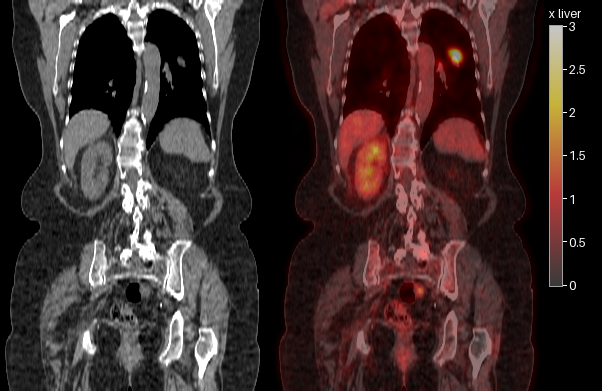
FDG PET/CT, coronal reformat; CT on the left, PET fused with CT on the right.
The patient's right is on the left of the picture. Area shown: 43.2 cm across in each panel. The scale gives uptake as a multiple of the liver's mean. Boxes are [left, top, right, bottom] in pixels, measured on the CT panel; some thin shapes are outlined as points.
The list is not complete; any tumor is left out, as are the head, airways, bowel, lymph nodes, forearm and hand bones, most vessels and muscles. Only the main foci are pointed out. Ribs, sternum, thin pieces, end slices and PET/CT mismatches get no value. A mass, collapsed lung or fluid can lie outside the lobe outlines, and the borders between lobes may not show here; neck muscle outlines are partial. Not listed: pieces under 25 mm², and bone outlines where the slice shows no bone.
The plane lies in the back part of the trunk.
Anatomy and uptake:
- Right kidney: [81, 141, 111, 199]; about 1.4 x liver
- Liver: [64, 109, 109, 177]; mean uptake on this slice 1.0 times the whole liver's mean
- Lower lobe of the left lung: [146, 59, 208, 146]; about 0.3 x liver
- Lower lobe of the right lung: [70, 47, 134, 134]; about 0.3 x liver
- Upper lobe of the left lung: [146, 9, 199, 68]; about 0.3 x liver
- Upper lobe of the right lung: [75, 13, 131, 71]; about 0.3 x liver
- Spleen: [159, 119, 210, 162]; about 0.7 x liver
- Aorta: [141, 44, 160, 118]; about 0.7 x liver
- Left paraspinal muscles: [143, 203, 169, 237] and [139, 0, 151, 5]; about 0.2 x liver
- Right paraspinal muscles: [99, 210, 128, 246] and [113, 0, 128, 8]; about 0.3 x liver
- Right gluteus maximus: [42, 266, 74, 356] and [53, 363, 55, 368]; about 0.3 x liver
- Left gluteus medius: [184, 250, 225, 327]; about 0.2 x liver
- Right gluteus medius: [79, 244, 93, 277]; about 0.3 x liver
- Right psoas muscle: [113, 175, 118, 193]
- Left iliac bone: [166, 241, 191, 299]; about 0.6 x liver
- Left pelvic bone: [160, 310, 183, 365]; about 0.4 x liver
- Right iliac bone: [89, 241, 106, 287]; about 0.6 x liver
- Right ischium: [83, 328, 95, 352]
- Sacrum: [102, 250, 169, 287]; about 0.5 x liver
- Left clavicle: [189, 0, 192, 2]
- Right clavicle: [70, 0, 79, 2]
- Left femur: [195, 328, 216, 381]; about 0.2 x liver
- Left humerus: [220, 0, 223, 5]
- Left scapula: outline 205,0 219,0 221,6 213,19 217,50 217,87 214,87 215,47 211,25 205,15 and [193, 0, 202, 8]; about 0.2 x liver
- Right scapula: outline 73,9 73,12 74,13 74,18 71,18 70,19 70,21 68,21 67,22 67,24 65,25 65,27 62,27 60,31 60,46 58,50 58,55 57,56 57,62 56,63 56,80 55,81 57,90 56,91 56,93 53,93 53,84 54,83 54,78 56,74 56,69 55,68 55,66 56,65 56,56 57,55 58,50 59,49 59,28 60,27 60,25 59,24 59,19 60,18 60,16 68,16 69,15 69,13 72,13 73,12
- Vertebrae (parts of 13 levels): [128, 0, 139, 8] and [138, 3, 154, 15] and [112, 6, 129, 18] and [128, 22, 144, 37] and [132, 34, 143, 49] and [136, 50, 141, 52] and [127, 119, 138, 127] and [121, 128, 142, 143] and [117, 144, 142, 162] and [118, 163, 141, 177] and [136, 178, 150, 209] and [121, 185, 132, 212] and [145, 194, 149, 205] and [122, 197, 126, 209] and [133, 206, 142, 221] and [132, 225, 138, 237] and [143, 231, 149, 240] and [131, 238, 150, 249]; about 0.6 x liver
- Right ribs: [97, 6, 110, 15] and [122, 22, 125, 27] and [80, 28, 84, 33] and [74, 41, 77, 46] and [72, 50, 75, 58] and [70, 63, 73, 71] and [68, 78, 71, 87] and [68, 97, 71, 105] and [65, 116, 68, 124] and [60, 138, 62, 149] and [62, 166, 64, 171]
- Left ribs: [157, 3, 179, 15] and [144, 19, 147, 24] and [187, 19, 192, 27] and [195, 31, 199, 37] and [198, 41, 202, 49] and [200, 53, 203, 62] and [201, 72, 205, 80] and [203, 91, 205, 99] and [207, 113, 210, 121] and [212, 141, 215, 149] and [209, 169, 213, 177]
There is a focus of increased uptake in the left lung field, in or next to the upper lobe of the left lung (peak above the display maximum of 3 x liver), at [174, 47, 188, 62].